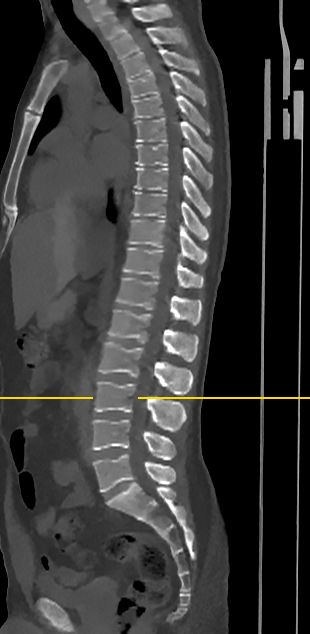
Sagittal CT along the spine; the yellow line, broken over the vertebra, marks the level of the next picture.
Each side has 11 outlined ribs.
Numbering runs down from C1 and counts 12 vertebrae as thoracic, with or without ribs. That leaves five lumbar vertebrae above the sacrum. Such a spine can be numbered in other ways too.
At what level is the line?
The line runs through the body of L3.
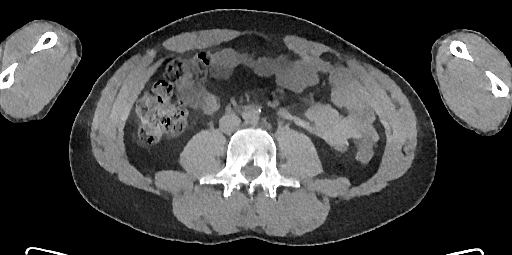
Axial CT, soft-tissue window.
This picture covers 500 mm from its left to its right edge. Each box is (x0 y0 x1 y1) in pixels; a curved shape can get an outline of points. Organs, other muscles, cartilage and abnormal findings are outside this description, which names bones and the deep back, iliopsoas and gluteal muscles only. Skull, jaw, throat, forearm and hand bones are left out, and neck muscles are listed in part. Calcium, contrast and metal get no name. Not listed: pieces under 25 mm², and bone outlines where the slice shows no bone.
L3 vertebra: (199 130 298 196). Left deep back muscles at (257 188 325 233). Right deep back muscles: (175 186 247 231). Left psoas at (277 128 317 177). Right psoas: (180 129 225 173).